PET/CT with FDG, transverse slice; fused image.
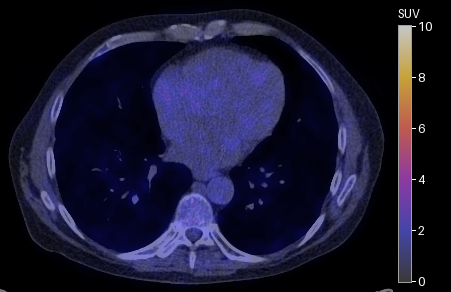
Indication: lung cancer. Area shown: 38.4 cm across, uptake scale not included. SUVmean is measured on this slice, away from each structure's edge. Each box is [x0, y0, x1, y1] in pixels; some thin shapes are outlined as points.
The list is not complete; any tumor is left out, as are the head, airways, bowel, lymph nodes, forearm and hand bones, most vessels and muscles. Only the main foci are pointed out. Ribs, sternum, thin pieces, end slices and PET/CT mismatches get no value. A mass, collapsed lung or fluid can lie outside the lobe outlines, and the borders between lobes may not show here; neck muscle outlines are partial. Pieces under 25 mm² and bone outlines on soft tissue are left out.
Thoracic level.
[{"structure": "lower lobe of the left lung", "location": "[218, 147, 334, 253]", "uptake": "mean SUV 0.5"}, {"structure": "lower lobe of the right lung", "location": "[54, 128, 190, 250]", "uptake": "mean SUV 0.6"}, {"structure": "middle lobe of the right lung", "location": "[55, 42, 184, 136]", "uptake": "mean SUV 0.5"}, {"structure": "upper lobe of the left lung", "location": "[234, 36, 337, 155]", "uptake": "mean SUV 0.4"}, {"structure": "heart muscle", "location": "outline 260,62 270,62 284,71 288,84 287,109 279,126 265,141 254,149 241,150 268,126 277,112 282,95 277,74 260,70 227,107 207,119 206,111 238,74", "uptake": "mean SUV 1.3"}, {"structure": "left atrium", "location": "[172, 128, 239, 169]", "uptake": "mean SUV 1.3"}, {"structure": "right atrium", "location": "[152, 76, 202, 141]", "uptake": "mean SUV 1.7"}, {"structure": "left ventricle", "location": "[208, 71, 281, 147]", "uptake": "mean SUV 1.5"}, {"structure": "right ventricle", "location": "[175, 48, 259, 113]", "uptake": "mean SUV 1.4"}, {"structure": "aorta", "location": "[208, 176, 234, 204]", "uptake": "mean SUV 1.7"}, {"structure": "left paraspinal muscles", "location": "[197, 251, 237, 272]", "uptake": "mean SUV 1.2"}, {"structure": "right paraspinal muscles", "location": "[146, 250, 187, 269]", "uptake": "mean SUV 1.2"}, {"structure": "left scapula", "location": "[338, 175, 355, 203]"}, {"structure": "right scapula", "location": "[42, 192, 53, 209]"}, {"structure": "sternum", "location": "[195, 27, 211, 38]"}, {"structure": "vertebrae (parts of two levels)", "location": "[158, 193, 213, 256] and [189, 251, 194, 266]", "uptake": "mean SUV 2.0"}, {"structure": "right ribs", "location": "[91, 47, 106, 56] and [51, 94, 62, 121] and [48, 150, 54, 178] and [60, 205, 83, 238] and outline 172,223 175,227 173,237 154,255 145,258 120,256 152,244"}, {"structure": "left ribs", "location": "[300, 53, 333, 92] and [338, 128, 345, 153] and [331, 173, 341, 195] and [297, 216, 322, 247] and outline 215,224 220,234 233,247 259,257 260,260 238,260 227,256 211,234"}]